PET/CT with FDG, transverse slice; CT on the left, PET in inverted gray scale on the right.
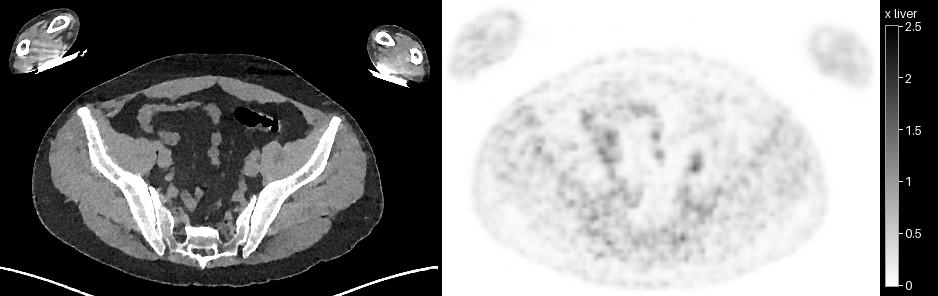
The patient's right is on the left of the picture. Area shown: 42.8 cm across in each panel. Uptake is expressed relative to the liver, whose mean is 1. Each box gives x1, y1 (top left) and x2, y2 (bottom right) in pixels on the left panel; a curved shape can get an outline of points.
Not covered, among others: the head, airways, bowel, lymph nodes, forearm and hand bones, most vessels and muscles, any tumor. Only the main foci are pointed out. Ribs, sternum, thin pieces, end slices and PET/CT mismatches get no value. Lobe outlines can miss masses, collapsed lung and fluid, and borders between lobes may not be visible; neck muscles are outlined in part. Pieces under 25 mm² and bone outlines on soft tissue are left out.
Pelvis.
| Structure | Location | Uptake |
|---|---|---|
| left iliac artery | x1=250 y1=149 x2=258 y2=157 | - |
| right iliac artery | x1=153 y1=141 x2=163 y2=149 | - |
| left iliac vein | x1=244 y1=157 x2=258 y2=176 | - |
| right iliac vein | x1=158 y1=150 x2=171 y2=168 | - |
| left deep back muscles | x1=221 y1=260 x2=229 y2=263 | - |
| right deep back muscles | x1=172 y1=254 x2=195 y2=263 | - |
| left gluteus maximus | x1=255 y1=220 x2=329 y2=260 | mean uptake 0.2 times the liver's |
| right gluteus maximus | outline 79,209 94,212 145,244 149,256 133,256 93,233 79,216 | mean uptake 0.2 times the liver's |
| left gluteus medius | outline 352,141 362,155 362,177 357,194 342,205 309,214 275,230 273,226 287,204 307,190 325,183 338,171 | mean uptake 0.3 times the liver's |
| right gluteus medius | outline 61,130 68,130 71,134 75,156 84,173 126,203 132,217 129,222 112,219 73,199 56,185 52,173 52,147 | mean uptake 0.3 times the liver's |
| left gluteus minimus | outline 338,129 345,129 349,135 342,160 331,176 301,191 326,166 | mean uptake 0.3 times the liver's |
| right gluteus minimus | outline 76,120 80,123 89,157 109,183 102,182 79,163 72,139 72,123 | mean uptake 0.3 times the liver's |
| left iliopsoas | x1=258 y1=121 x2=326 y2=180 | mean uptake 0.2 times the liver's |
| right iliopsoas | x1=98 y1=120 x2=154 y2=173 | mean uptake 0.2 times the liver's |
| left ilium | outline 334,116 341,121 325,167 316,178 297,188 282,202 255,250 243,256 260,192 270,183 298,171 313,156 | mean uptake 0.5 times the liver's |
| right ilium | outline 82,106 89,111 107,155 125,171 140,177 147,186 161,250 154,250 145,239 121,189 91,161 84,123 76,112 | mean uptake 0.5 times the liver's |
| sacrum | outline 151,189 156,192 161,207 172,217 172,236 177,243 187,239 187,226 215,229 219,241 229,243 237,233 237,219 255,199 245,241 238,245 236,254 210,259 202,268 195,257 171,251 157,230 | mean uptake 0.5 times the liver's |